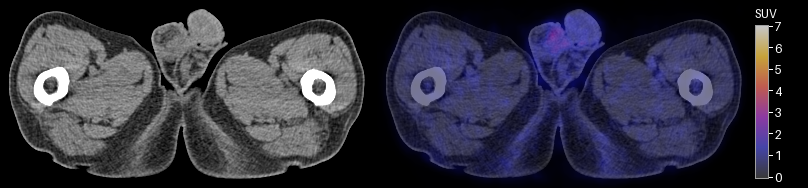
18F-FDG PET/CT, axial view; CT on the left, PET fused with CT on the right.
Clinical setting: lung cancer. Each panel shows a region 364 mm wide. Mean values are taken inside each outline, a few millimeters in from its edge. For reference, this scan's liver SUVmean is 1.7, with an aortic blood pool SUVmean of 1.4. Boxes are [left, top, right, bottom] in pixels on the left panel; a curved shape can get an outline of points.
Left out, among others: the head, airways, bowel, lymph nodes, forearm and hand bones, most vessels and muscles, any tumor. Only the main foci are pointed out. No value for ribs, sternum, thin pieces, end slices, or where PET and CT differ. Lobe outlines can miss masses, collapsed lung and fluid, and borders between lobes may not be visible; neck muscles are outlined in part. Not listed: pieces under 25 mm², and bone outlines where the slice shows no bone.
Level of the upper thighs, below the pelvic bones.
On this slice:
Left gluteus maximus: [269, 118, 322, 153]; mean SUV 0.6
Right gluteus maximus: [44, 115, 100, 151]; mean SUV 0.6
Left femur: [301, 69, 335, 105]; mean SUV 0.6
Right femur: [33, 66, 68, 104]; mean SUV 0.6